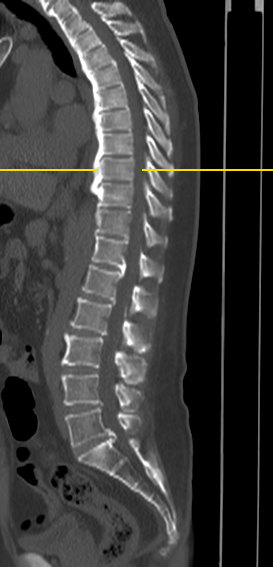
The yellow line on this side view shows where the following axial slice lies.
The line runs through the body of T9.
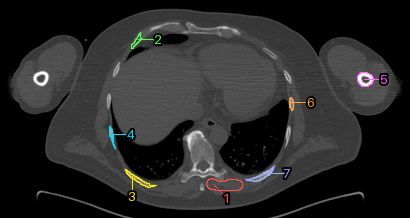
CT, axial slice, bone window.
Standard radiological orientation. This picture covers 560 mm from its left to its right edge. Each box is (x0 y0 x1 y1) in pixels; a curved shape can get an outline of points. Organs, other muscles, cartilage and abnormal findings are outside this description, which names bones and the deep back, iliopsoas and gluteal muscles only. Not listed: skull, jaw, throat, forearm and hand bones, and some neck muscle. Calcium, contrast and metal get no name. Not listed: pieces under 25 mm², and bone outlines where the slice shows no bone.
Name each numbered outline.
1: left deep back muscles
2: right 5th rib
3: right 9th rib
4: right 8th rib
5: left humerus
6: left 7th rib
7: left 9th rib
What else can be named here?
Part of T8: (200 183 203 190)
T9 vertebra: (182 136 224 181)
Left 5th rib: (263 47 276 59)
Left 6th rib: (284 70 290 83)
Left 8th rib: (285 126 289 146)
Right 6th rib: (113 62 119 76)
Right 7th rib: (107 94 111 108)
Sternum: (191 25 217 33)
Right humerus: (33 70 48 86)
Right deep back muscles: (164 178 198 193)